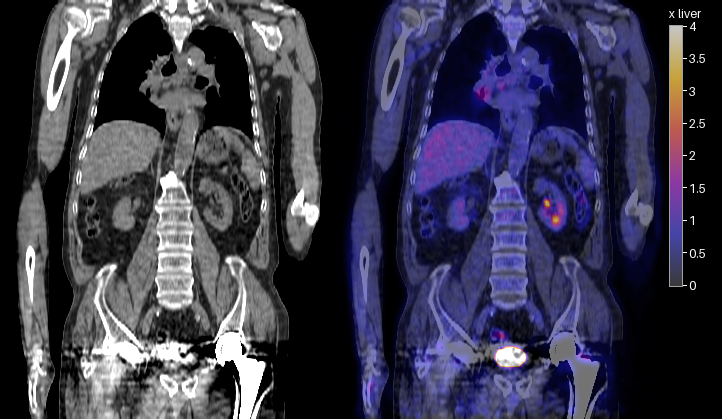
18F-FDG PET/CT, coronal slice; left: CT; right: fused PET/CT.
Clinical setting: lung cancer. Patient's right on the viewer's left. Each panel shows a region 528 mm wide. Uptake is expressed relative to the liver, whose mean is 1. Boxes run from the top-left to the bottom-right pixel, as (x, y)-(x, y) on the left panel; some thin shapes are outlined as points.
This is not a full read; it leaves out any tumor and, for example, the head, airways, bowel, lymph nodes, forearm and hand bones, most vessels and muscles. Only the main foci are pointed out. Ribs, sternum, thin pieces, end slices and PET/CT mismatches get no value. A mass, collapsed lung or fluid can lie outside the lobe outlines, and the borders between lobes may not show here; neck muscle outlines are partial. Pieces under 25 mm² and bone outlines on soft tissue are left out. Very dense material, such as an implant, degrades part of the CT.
The plane lies in the middle of the trunk.
[{"structure": "right adrenal", "location": "(150, 163)-(153, 174)"}, {"structure": "left kidney", "location": "(198, 178)-(232, 230)", "uptake": "about 1.5 x liver"}, {"structure": "right kidney", "location": "(111, 197)-(134, 230)"}, {"structure": "liver", "location": "(81, 122)-(159, 193)", "uptake": "here 1.1 times the whole liver's mean"}, {"structure": "lower lobe of the left lung", "location": "(203, 103)-(251, 137)", "uptake": "about 0.4 x liver"}, {"structure": "lower lobe of the right lung", "location": "(95, 103)-(164, 133)", "uptake": "about 0.5 x liver"}, {"structure": "middle lobe of the right lung", "location": "(98, 81)-(144, 115)", "uptake": "about 0.3 x liver"}, {"structure": "upper lobe of the left lung", "location": "(190, 25)-(249, 121)", "uptake": "about 0.2 x liver"}, {"structure": "upper lobe of the right lung", "location": "(103, 16)-(171, 87)", "uptake": "about 0.2 x liver"}, {"structure": "spleen", "location": "outline (213, 128) (226, 128) (230, 134) (237, 134) (238, 140) (243, 144) (244, 149) (249, 150) (253, 158) (256, 159) (259, 178) (259, 187) (256, 190) (250, 187) (248, 178) (241, 171) (241, 153) (235, 152) (234, 144) (230, 143) (229, 140) (225, 140) (224, 134) (219, 133) (218, 130) (213, 130)", "uptake": "about 0.8 x liver"}, {"structure": "stomach with its contents", "location": "(198, 131)-(229, 162)", "uptake": "about 0.4 x liver"}, {"structure": "left atrium", "location": "(163, 94)-(187, 108)", "uptake": "about 0.8 x liver"}, {"structure": "aorta", "location": "(175, 109)-(199, 174) and (188, 47)-(204, 71)", "uptake": "about 0.7 x liver"}, {"structure": "left iliac vein", "location": "(191, 300)-(209, 330)", "uptake": "about 0.7 x liver"}, {"structure": "right iliac vein", "location": "(142, 306)-(154, 337)"}, {"structure": "portal or splenic vein", "location": "(221, 166)-(226, 171)"}, {"structure": "pulmonary artery", "location": "(199, 66)-(212, 77) and (150, 75)-(161, 83)", "uptake": "about 0.7 x liver"}, {"structure": "left gluteus medius", "location": "(244, 272)-(273, 337)", "uptake": "about 0.4 x liver"}, {"structure": "right gluteus medius", "location": "(75, 285)-(93, 343)", "uptake": "about 0.4 x liver"}, {"structure": "left gluteus minimus", "location": "(243, 303)-(253, 340)"}, {"structure": "right gluteus minimus", "location": "(92, 306)-(104, 346)"}, {"structure": "left iliopsoas muscle", "location": "(193, 213)-(234, 321)", "uptake": "about 0.4 x liver"}, {"structure": "right iliopsoas muscle", "location": "(107, 213)-(155, 330)", "uptake": "about 0.5 x liver"}, {"structure": "left pelvic bone", "location": "(213, 256)-(246, 362)", "uptake": "about 0.5 x liver"}, {"structure": "left pubis", "location": "(180, 378)-(197, 396)", "uptake": "about 0.3 x liver"}, {"structure": "right pelvic bone", "location": "outline (103, 266) (115, 266) (110, 275) (104, 297) (109, 312) (130, 331) (132, 337) (141, 344) (142, 349) (146, 350) (149, 356) (146, 362) (136, 362) (135, 365) (132, 365) (127, 359) (122, 359) (118, 352) (116, 355) (108, 355) (108, 350) (103, 343) (106, 337) (106, 328) (93, 299) (93, 294) (97, 287) (96, 275)", "uptake": "about 0.4 x liver"}, {"structure": "right pubis", "location": "(160, 378)-(177, 396)", "uptake": "about 0.3 x liver"}, {"structure": "sacrum", "location": "(159, 300)-(190, 309)"}, {"structure": "left clavicle", "location": "(263, 3)-(268, 8)"}, {"structure": "right clavicle", "location": "(88, 0)-(110, 8)"}, {"structure": "left femur", "location": "(216, 338)-(264, 418)", "uptake": "about 0.1 x liver"}, {"structure": "left humerus", "location": "(291, 191)-(304, 215)", "uptake": "about 0.3 x liver"}, {"structure": "right humerus", "location": "outline (70, 6) (77, 6) (78, 9) (81, 9) (86, 19) (86, 27) (84, 30) (78, 30) (70, 41) (66, 77) (57, 105) (51, 112) (47, 105) (48, 84) (57, 53) (67, 37) (68, 28) (65, 21) (65, 13)", "uptake": "about 0.2 x liver"}, {"structure": "left scapula", "location": "(253, 22)-(281, 49) and (272, 6)-(282, 12)", "uptake": "about 0.5 x liver"}, {"structure": "right scapula", "location": "(81, 0)-(108, 37)", "uptake": "about 0.3 x liver"}, {"structure": "vertebrae (parts of 10 levels)", "location": "(169, 0)-(178, 2) and (187, 0)-(193, 2) and (157, 0)-(176, 12) and (188, 0)-(207, 12) and (169, 16)-(190, 33) and (174, 34)-(184, 46) and (164, 172)-(176, 180) and (158, 181)-(189, 202) and (157, 206)-(191, 227) and (158, 231)-(192, 249) and (158, 253)-(190, 271) and (155, 275)-(193, 296)", "uptake": "about 0.8 x liver"}, {"structure": "right ribs", "location": "(143, 0)-(155, 12) and (161, 13)-(168, 21) and (117, 28)-(126, 40) and (106, 53)-(110, 62) and (99, 72)-(102, 80) and (94, 91)-(98, 99) and (91, 106)-(96, 115) and (87, 125)-(92, 137) and (79, 147)-(86, 158) and (76, 172)-(80, 183) and (73, 203)-(76, 215)"}, {"structure": "left ribs", "location": "(193, 16)-(201, 24) and (234, 31)-(243, 43) and (245, 53)-(249, 62) and (249, 75)-(253, 83) and (250, 91)-(254, 99) and (252, 109)-(256, 118) and (253, 125)-(258, 133) and (254, 144)-(260, 155) and (260, 172)-(264, 183) and (261, 200)-(265, 208)"}]
On PET there is increased uptake at (210, 200)-(215, 205) and (218, 216)-(225, 224), in or next to the left kidney (brightest of these: up to 3.8 x liver).
Focal uptake in the chest, right of the midline, next to the middle lobe of the right lung, at (143, 88)-(154, 99): up to 1.6 x liver.
There is also increased uptake at (161, 347)-(191, 365) (peak above the display maximum of 4 x liver).